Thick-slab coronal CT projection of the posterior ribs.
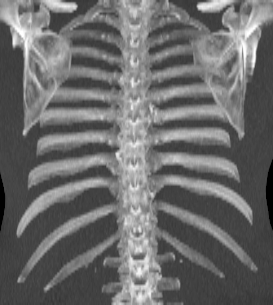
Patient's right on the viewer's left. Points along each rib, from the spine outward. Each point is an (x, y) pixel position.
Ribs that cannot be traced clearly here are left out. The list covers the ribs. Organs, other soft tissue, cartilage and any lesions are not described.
Right 1st rib: (107, 7) (87, 12)
Right 2nd rib: (106, 19) (84, 22) (64, 29)
Right 3rd rib: (105, 37) (85, 34)
Right 4th rib: (105, 56) (85, 51)
Right 5th rib: (105, 76) (84, 71)
Right 6th rib: (105, 95) (84, 93) (63, 94)
Right 7th rib: (105, 114) (84, 114) (63, 115)
Right 8th rib: (104, 136) (83, 138) (62, 141)
Right 9th rib: (104, 158) (83, 164) (62, 168)
Right 10th rib: (104, 180) (84, 185) (63, 193)
Right 11th rib: (106, 209) (86, 218) (66, 228)
Right 12th rib: (108, 241) (88, 256) (68, 269)
Left 1st rib: (167, 8) (185, 14)
Left 2nd rib: (165, 21) (185, 23) (206, 29)
Left 3rd rib: (164, 37) (185, 34)
Left 4th rib: (164, 53) (185, 49)
Left 5th rib: (164, 73) (184, 70)
Left 6th rib: (163, 94) (184, 90) (205, 90)
Left 7th rib: (163, 115) (184, 112) (205, 112)
Left 8th rib: (162, 135) (183, 134) (204, 135)
Left 9th rib: (162, 159) (183, 159) (204, 163)
Left 10th rib: (162, 180) (183, 182) (205, 187)
Left 11th rib: (164, 206) (186, 216) (207, 225)
Left 12th rib: (166, 235) (188, 251) (209, 264)